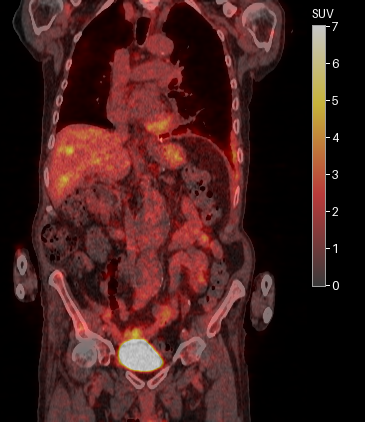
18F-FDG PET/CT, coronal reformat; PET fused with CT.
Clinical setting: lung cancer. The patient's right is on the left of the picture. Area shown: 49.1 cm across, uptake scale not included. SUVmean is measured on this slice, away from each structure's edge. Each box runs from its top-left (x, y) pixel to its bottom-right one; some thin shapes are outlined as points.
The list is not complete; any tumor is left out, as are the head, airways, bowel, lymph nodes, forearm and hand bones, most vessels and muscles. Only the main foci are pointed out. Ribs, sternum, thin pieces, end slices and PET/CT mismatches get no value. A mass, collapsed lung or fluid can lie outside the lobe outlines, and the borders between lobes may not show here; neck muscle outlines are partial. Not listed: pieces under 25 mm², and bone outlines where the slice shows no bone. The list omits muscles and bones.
The plane lies in the middle of the trunk.
Outlined structures:
- Gallbladder: (82, 180) to (89, 185)
- Liver: (49, 124) to (130, 207); mean SUV 2.6 outside the foci
- Lower lobe of the left lung: (178, 107) to (230, 149); mean SUV 0.7
- Lower lobe of the right lung: (56, 109) to (111, 130); mean SUV 0.5
- Middle lobe of the right lung: (61, 84) to (108, 115); mean SUV 0.6
- Upper lobe of the left lung: (164, 4) to (230, 119) and (170, 83) to (174, 87); mean SUV 0.5
- Upper lobe of the right lung: (67, 2) to (131, 87); mean SUV 0.6
- Pancreas: (164, 176) to (174, 183)
- Stomach with its contents: (148, 143) to (185, 168); mean SUV 2.6
- Heart muscle: (145, 111) to (171, 130); mean SUV 3.5
- Left atrium: (131, 88) to (158, 119); mean SUV 1.5
- Right atrium: (104, 92) to (130, 127); mean SUV 1.6
- Left ventricle: (149, 114) to (158, 121)
- Aorta: (135, 182) to (169, 290) and (146, 36) to (172, 55); mean SUV 1.6
- Left iliac or femoral artery: (184, 298) to (189, 312) and (148, 285) to (158, 295) and (182, 328) to (187, 333)
- Right iliac or femoral artery: (133, 293) to (148, 308) and (103, 324) to (108, 329); mean SUV 2.1
- Left iliac or femoral vein: (179, 332) to (186, 340)
- Right iliac or femoral vein: (105, 326) to (109, 335)
- IVC: (124, 203) to (135, 277) and (112, 126) to (127, 149); mean SUV 1.9
- Portal or splenic vein: (98, 173) to (111, 183) and (159, 174) to (164, 179)
- Pulmonary artery: (128, 62) to (171, 80); mean SUV 1.7
A focus of increased uptake lies in the liver, at (65, 146) to (72, 153); SUV up to 5.3 here. Focal uptake in the liver, at (61, 176) to (67, 183): SUV up to 4.7 here.
There is also increased uptake at (118, 330) to (162, 370) (peak above the display maximum of SUV 7).